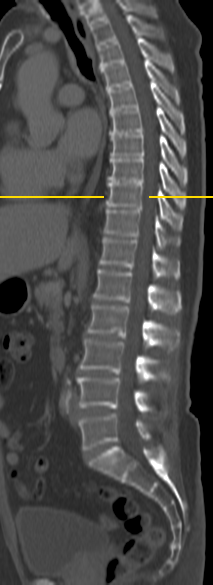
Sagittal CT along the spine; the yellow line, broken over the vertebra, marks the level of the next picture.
The slice is at T10.
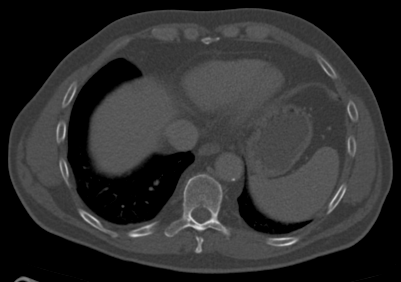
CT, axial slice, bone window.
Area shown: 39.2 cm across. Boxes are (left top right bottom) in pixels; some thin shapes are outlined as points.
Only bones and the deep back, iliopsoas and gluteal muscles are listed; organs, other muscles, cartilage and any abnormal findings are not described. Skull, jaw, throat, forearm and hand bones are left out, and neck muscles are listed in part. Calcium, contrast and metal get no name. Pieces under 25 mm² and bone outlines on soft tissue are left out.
Structures:
- Part of T9: (195 236 202 252)
- T10 vertebra: (164 174 229 238)
- Left deep back muscles: (204 233 262 256)
- Right deep back muscles: (138 231 194 250)
- Right ribs: (63 82 76 107) and (57 122 65 142) and (60 159 68 186) and (80 210 117 236) and (129 222 156 236)
- Left ribs: (318 56 336 78) and (347 102 357 121) and (347 137 354 156) and (327 185 345 213) and (266 237 297 246)